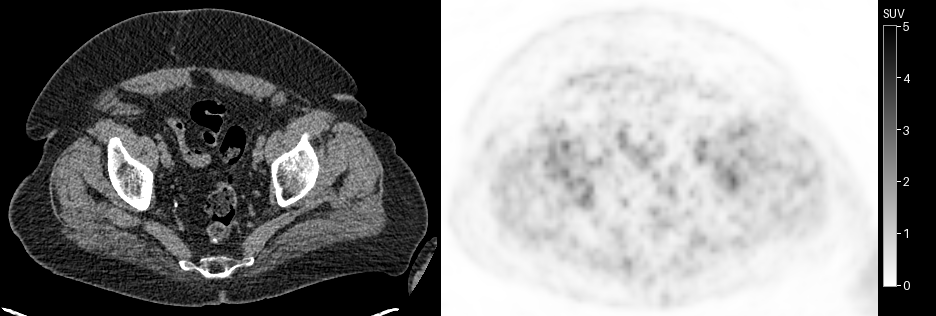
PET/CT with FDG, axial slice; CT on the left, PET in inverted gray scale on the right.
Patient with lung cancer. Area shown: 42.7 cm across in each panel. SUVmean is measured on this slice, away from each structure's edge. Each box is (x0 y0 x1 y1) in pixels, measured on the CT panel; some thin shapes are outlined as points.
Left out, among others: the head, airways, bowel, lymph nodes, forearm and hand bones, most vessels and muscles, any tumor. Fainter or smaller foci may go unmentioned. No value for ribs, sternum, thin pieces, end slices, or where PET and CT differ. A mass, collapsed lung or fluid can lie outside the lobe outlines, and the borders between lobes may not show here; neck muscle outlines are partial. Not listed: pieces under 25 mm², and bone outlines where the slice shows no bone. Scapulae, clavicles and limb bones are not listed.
Pelvic level.
Left iliac artery at (257 133 265 145). Right iliac artery: (157 141 165 149). Left iliac vein at (253 144 262 162). The right iliac vein is at (160 150 172 166). Left gluteus maximus, (259 200 382 269), SUVmean about 0.7. Right gluteus maximus, (65 215 178 276), SUVmean about 0.8. The left gluteus medius is at (328 141 375 208), SUVmean about 0.8. Right gluteus medius (54 155 107 219) and (112 215 132 225): SUVmean about 0.9. Left gluteus minimus, (305 138 344 202), SUVmean about 0.9. The right gluteus minimus is at (82 146 122 203), SUVmean about 0.9. The left iliopsoas is at (265 112 327 157), SUVmean about 1.1. Right iliopsoas, (97 123 156 166), SUVmean about 1.1. The left hip bone is at (272 135 319 205), SUVmean about 1.4. Right hip bone, (108 137 151 210), SUVmean about 1.5. The sacrum is at (180 257 252 277), SUVmean about 0.6.